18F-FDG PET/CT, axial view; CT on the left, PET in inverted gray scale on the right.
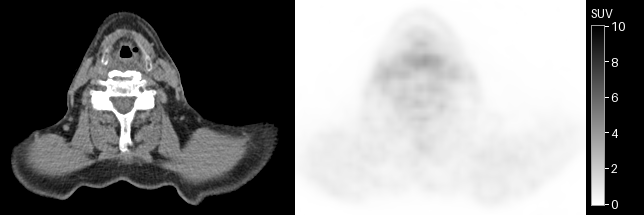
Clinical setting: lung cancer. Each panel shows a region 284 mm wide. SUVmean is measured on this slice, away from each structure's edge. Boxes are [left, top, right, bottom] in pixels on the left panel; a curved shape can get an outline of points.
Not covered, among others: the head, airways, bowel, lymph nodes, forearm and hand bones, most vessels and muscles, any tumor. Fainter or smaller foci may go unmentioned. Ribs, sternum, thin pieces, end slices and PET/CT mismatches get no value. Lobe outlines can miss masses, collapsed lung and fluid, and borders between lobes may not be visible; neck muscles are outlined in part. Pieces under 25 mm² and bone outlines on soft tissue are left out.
Level of the middle cervical spine.
[{"structure": "left deep back muscles (part)", "location": "[134, 129, 153, 153]", "uptake": "SUVmean 0.9"}, {"structure": "right deep back muscles (part)", "location": "[93, 128, 113, 150]", "uptake": "SUVmean 0.8"}, {"structure": "cervical vertebrae (parts of three levels)", "location": "[114, 71, 130, 74] and [91, 76, 155, 108] and outline 144,94 152,96 153,105 133,111 129,123 130,144 126,145 126,150 121,150 121,122 102,99 110,102 119,114 127,114 133,110 134,105 138,108 145,105 138,102", "uptake": "SUVmean 1.8"}]
Focal uptake in the middle of the neck, near the midline, in front of the spine, at [119, 56, 137, 65]: peak SUV 3.8 in this picture.